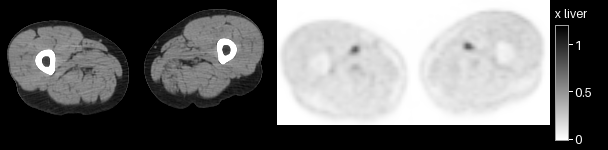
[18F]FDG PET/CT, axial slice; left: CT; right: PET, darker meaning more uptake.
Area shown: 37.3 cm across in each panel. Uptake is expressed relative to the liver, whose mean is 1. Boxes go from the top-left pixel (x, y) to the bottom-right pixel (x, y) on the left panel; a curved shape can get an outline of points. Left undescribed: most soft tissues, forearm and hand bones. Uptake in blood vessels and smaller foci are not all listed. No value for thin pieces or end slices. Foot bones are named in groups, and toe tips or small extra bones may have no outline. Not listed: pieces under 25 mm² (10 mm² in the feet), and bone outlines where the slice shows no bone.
Thighs.
The left femur is at (217, 38) to (236, 63), mean uptake 0.1 times the liver's. The right femur is at (35, 49) to (55, 74), mean uptake 0.1 times the liver's.